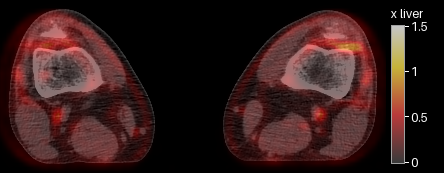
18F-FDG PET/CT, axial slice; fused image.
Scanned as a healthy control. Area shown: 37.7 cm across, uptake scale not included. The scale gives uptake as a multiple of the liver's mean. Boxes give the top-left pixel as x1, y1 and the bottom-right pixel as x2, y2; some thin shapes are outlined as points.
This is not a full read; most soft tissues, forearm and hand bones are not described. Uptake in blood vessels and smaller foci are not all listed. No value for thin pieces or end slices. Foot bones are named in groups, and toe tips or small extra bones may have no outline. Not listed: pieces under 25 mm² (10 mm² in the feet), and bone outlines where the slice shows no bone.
The slice passes through the thighs.
Left femur, x1=280 y1=44 x2=354 y2=98, mean uptake 0.1 times the liver's. Right femur, x1=32 y1=47 x2=103 y2=97, mean uptake 0.1 times the liver's. Left patella at x1=323 y1=21 x2=348 y2=38. Right patella: x1=40 y1=19 x2=66 y2=37.